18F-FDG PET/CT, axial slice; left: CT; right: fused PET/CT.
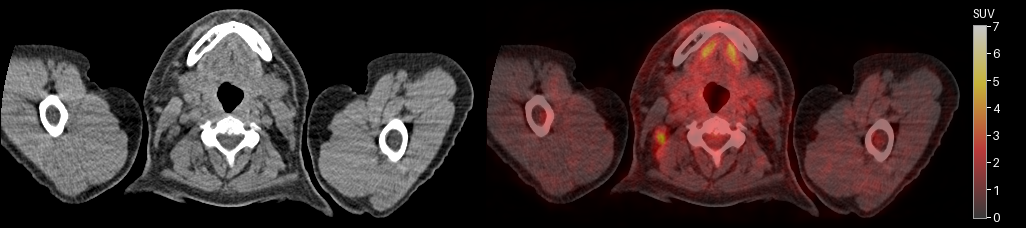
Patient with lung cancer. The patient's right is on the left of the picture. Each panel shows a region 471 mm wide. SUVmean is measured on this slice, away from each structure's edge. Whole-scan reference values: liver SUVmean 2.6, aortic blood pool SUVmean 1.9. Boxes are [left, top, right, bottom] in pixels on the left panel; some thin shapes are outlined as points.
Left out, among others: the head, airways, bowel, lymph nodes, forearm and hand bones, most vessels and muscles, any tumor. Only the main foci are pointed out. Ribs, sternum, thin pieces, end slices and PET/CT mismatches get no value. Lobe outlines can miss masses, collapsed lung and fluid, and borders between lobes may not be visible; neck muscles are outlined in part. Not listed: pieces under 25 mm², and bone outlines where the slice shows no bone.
Level of the middle cervical spine.
Left humerus [379, 119, 406, 162]: SUVmean 1.2. Right humerus, [40, 95, 67, 136], SUVmean 1.2. Cervical vertebra, outline 228,117 239,120 244,131 251,130 251,123 260,128 254,131 259,137 256,144 241,147 233,155 233,165 219,148 206,144 201,137 204,130 201,125 210,122 210,128 214,129 220,120, SUVmean 2.0.
There is a focus of increased uptake at the level of the middle of the neck, far right of the midline (peak SUV 4.9 in this picture), at [171, 134, 178, 143]. A focus of increased uptake lies at the level of the middle of the neck, over 4 cm in front of the spine, near the midline, at [216, 42, 227, 56]; peak SUV 4.4 in this picture. A focus of increased uptake lies at the level of the middle of the neck, over 4 cm in front of the spine, at [242, 44, 248, 60]; peak SUV 4.4 in this picture.